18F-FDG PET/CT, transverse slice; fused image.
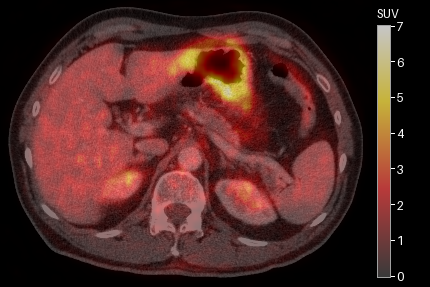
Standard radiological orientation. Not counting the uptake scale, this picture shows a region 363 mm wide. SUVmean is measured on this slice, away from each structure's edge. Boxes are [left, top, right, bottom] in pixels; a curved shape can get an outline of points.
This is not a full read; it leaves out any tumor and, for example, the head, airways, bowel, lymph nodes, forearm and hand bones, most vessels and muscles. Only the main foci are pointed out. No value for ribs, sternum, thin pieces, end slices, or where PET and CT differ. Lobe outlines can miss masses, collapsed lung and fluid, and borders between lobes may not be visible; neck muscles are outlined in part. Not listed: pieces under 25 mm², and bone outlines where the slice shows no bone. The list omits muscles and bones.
Abdomen.
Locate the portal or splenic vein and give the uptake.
Outline 211,132 245,156 270,157 284,169 286,176 277,178 267,165 250,165 228,156 213,141 and [123, 122, 152, 136]; mean SUV 1.2, below the liver.
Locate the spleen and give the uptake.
At [274, 140, 333, 224]; mean SUV 1.5, below the liver.
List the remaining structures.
Aorta: [177, 146, 201, 170]; mean SUV 1.9, similar to the liver
Right adrenal: [131, 154, 153, 164]
Stomach with its contents: [179, 46, 253, 118]; mean SUV 3.1; within 1 cm of its outline or inside it: SUV up to 6.4 here
Left kidney: [216, 180, 275, 224]; mean SUV 2.0, similar to the liver
Left adrenal: [219, 152, 232, 168]
Right kidney: [106, 172, 141, 198]
Liver: [31, 43, 201, 224]; mean SUV 1.9
Pancreas: outline 187,103 213,109 229,123 233,139 223,138 208,127 199,118 198,111 185,108; mean SUV 1.2, below the liver
IVC: [136, 139, 167, 155]; mean SUV 1.5, below the liver